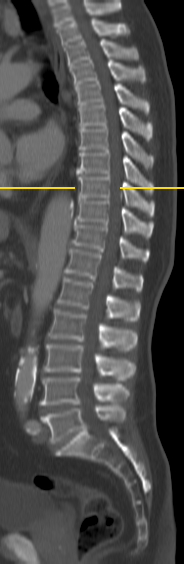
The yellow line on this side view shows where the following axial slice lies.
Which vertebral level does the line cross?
The line crosses the T9 vertebral body.
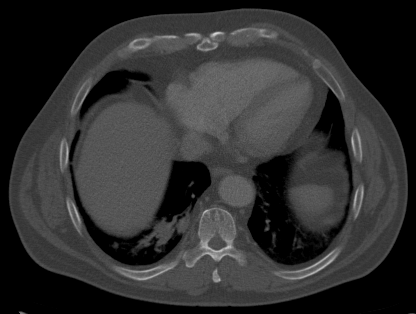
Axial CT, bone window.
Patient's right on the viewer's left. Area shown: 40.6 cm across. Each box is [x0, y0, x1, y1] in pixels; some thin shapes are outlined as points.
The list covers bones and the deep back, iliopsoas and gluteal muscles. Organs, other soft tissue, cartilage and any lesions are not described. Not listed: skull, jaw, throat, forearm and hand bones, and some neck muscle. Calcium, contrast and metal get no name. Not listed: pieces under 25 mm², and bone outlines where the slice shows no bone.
On this slice:
Part of T8: [213, 268, 219, 281]
T9: [183, 208, 245, 267]
Left rib 6: outline 320,65 329,70 330,75 341,88 344,99 339,99 315,70
Left rib 7: [351, 130, 361, 163]
Left rib 8: [353, 185, 362, 219]
Left rib 9: outline 336,248 338,253 333,260 310,275 302,278 283,278 274,273 310,267
Right rib 6: [71, 80, 90, 115]
Right rib 7: [60, 139, 67, 172]
Right rib 8: [66, 199, 82, 236]
Right rib 9: outline 183,251 186,251 184,256 175,266 145,280 137,280 116,269 118,267 133,271 150,270 159,265 169,264
Sternum: [197, 36, 217, 51]
Left paraspinal muscles: [222, 261, 269, 287]
Right paraspinal muscles: [165, 259, 210, 289]